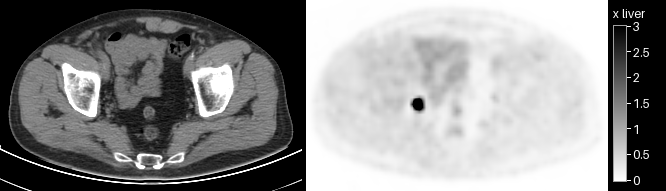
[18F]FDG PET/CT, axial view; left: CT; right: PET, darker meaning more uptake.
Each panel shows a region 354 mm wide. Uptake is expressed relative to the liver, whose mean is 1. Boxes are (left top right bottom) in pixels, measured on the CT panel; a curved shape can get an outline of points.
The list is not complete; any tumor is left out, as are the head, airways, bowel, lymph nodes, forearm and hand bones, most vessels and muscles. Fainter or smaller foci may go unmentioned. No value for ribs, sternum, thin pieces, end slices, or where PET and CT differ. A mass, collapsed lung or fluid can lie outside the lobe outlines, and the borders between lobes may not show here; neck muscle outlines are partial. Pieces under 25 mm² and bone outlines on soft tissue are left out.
Pelvic level.
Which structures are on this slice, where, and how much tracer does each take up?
Left external iliac or femoral artery at (188 52 196 59). Right external iliac or femoral artery at (97 53 107 66). Left external iliac or femoral vein: (183 59 192 76). Right external iliac vein at (102 64 109 81). Left gluteus maximus (187 119 273 162): mean uptake 0.3 times the liver's. Right gluteus maximus, outline 26,119 88,137 108,152 113,162 106,163 85,153 45,144 32,135, mean uptake 0.4 times the liver's. The left gluteus medius is at (219 70 273 128), mean uptake 0.3 times the liver's. The right gluteus medius is at (19 71 58 126), mean uptake 0.4 times the liver's. The left gluteus minimus is at (223 65 253 115), mean uptake 0.3 times the liver's. Right gluteus minimus outline 45,69 50,71 55,85 75,113 61,110 46,95 43,89: mean uptake 0.4 times the liver's. Left iliopsoas, (197 43 242 65), mean uptake 0.5 times the liver's. The right iliopsoas is at (51 46 98 72), mean uptake 0.6 times the liver's. Left ilium and acetabulum, (192 64 233 116), mean uptake 0.3 times the liver's. Right ilium and acetabulum, (62 63 99 116), mean uptake 0.6 times the liver's. Sacrum: (114 153 183 168).
There is increased uptake at (106 98 117 110) (peak above 3 times the liver's mean, the top of the scale).